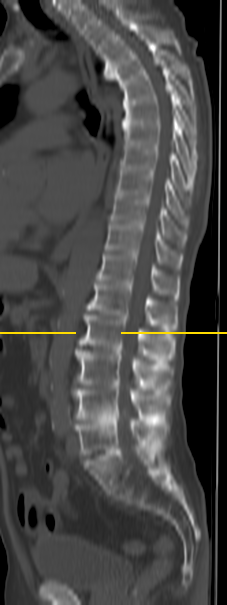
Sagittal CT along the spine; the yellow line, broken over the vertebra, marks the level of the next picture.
Level: L2.
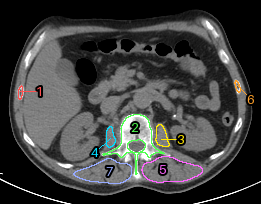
CT, axial slice, soft-tissue window.
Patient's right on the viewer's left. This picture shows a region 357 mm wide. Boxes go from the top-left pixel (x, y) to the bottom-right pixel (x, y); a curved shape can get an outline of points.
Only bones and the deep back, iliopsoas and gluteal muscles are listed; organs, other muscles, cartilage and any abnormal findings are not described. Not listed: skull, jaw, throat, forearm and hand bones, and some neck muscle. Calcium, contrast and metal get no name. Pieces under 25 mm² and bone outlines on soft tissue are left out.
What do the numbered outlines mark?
1: right 10th rib
2: L2 vertebra
3: left psoas
4: right psoas
5: left deep back muscles
6: left 10th rib
7: right deep back muscles
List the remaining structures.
Part of L1: (141, 154) to (146, 158)
Left 9th rib: (220, 50) to (228, 62)
Left 11th rib: (235, 119) to (241, 130)
Left 12th rib: (211, 152) to (223, 158)
Right 11th rib: (24, 133) to (32, 145)
Right 12th rib: (57, 163) to (71, 167)